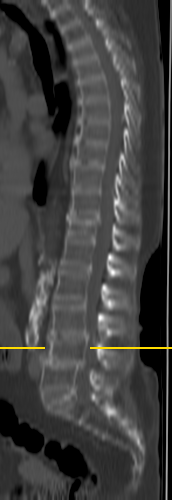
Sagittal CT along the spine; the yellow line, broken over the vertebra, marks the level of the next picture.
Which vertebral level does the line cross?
Level: L4.
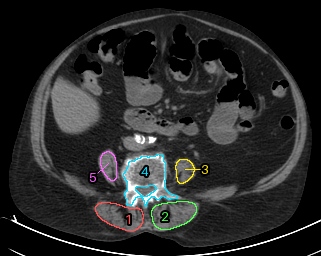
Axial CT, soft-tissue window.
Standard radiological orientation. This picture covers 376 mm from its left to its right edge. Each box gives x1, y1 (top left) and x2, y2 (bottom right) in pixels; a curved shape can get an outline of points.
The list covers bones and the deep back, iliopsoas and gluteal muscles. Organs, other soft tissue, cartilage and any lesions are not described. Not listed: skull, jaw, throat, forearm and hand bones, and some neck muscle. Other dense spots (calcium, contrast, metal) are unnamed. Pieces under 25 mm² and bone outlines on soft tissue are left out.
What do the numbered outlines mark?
1: right deep back muscles
2: left deep back muscles
3: left psoas
4: L4 vertebra
5: right psoas